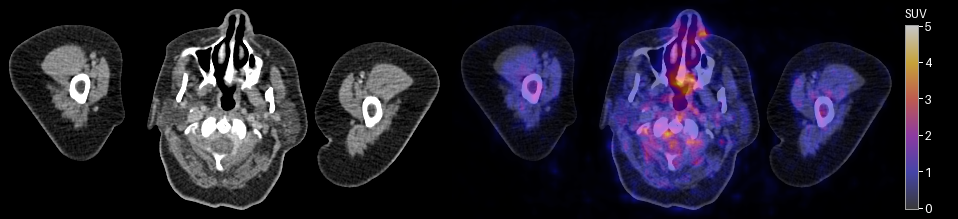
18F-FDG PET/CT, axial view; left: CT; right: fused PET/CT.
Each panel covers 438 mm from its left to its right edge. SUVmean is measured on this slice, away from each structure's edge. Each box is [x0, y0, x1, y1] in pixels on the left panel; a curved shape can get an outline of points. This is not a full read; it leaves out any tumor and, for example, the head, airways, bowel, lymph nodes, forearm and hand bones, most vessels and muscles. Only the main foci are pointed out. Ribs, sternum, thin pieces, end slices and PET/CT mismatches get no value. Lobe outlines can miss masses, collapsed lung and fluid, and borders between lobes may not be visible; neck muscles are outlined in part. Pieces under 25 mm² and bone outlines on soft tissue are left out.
Level of the upper cervical spine.
Anatomy and uptake:
Left humerus: [362, 96, 381, 127]; mean SUV 1.5
Right humerus: [70, 74, 89, 103]; mean SUV 1.6
Cervical vertebrae (parts of two levels): [202, 118, 214, 135] and [232, 119, 245, 137] and [217, 119, 228, 132] and [185, 124, 196, 132] and [254, 130, 260, 137] and [214, 155, 222, 169]
There is a focus of increased uptake at the level of the upper neck, near the midline, in front of the spine (SUV up to 4.2 here), at [219, 74, 241, 93]. Focal uptake at the level of the upper neck, over 4 cm in front of the spine, at [247, 32, 253, 35]: SUV up to 3.5 here.